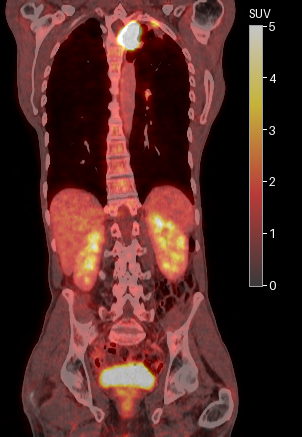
[18F]FDG PET/CT, coronal slice; fused image.
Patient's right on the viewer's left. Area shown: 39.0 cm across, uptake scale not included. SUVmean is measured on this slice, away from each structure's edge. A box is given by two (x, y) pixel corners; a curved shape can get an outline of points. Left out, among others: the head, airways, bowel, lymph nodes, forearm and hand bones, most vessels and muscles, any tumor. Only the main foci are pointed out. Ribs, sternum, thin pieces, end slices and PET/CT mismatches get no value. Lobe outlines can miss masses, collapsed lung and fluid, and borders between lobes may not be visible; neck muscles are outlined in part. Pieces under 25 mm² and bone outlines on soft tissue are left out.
The plane lies in the back part of the trunk.
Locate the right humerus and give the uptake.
At (21, 0)-(42, 23); mean SUV 0.4.
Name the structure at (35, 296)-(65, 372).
Right gluteus medius, mean SUV 0.6.
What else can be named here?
Right femur: (29, 394)-(33, 402)
Right clavicle: (61, 6)-(73, 16); mean SUV 0.6
Sacrum: (109, 330)-(144, 344) and (88, 326)-(96, 340); mean SUV 1.6
Left ribs: outline (145, 13) (145, 14) (146, 15) (148, 15) (148, 16) (149, 17) (150, 17) (150, 18) (151, 19) (153, 19) (153, 20) (154, 21) (156, 21) (156, 22) (157, 23) (159, 23) (160, 24) (164, 24) (164, 25) (165, 26) (166, 26) (166, 27) (167, 28) (168, 28) (168, 29) (169, 30) (170, 30) (170, 31) (171, 32) (172, 32) (173, 35) (174, 36) (175, 36) (175, 38) (173, 38) (172, 37) (170, 37) (170, 36) (169, 35) (168, 35) (168, 34) (167, 33) (166, 33) (166, 32) (165, 31) (163, 31) (162, 28) (161, 27) (160, 27) (160, 26) (158, 23) (156, 23) (155, 22) (150, 22) (150, 21) (149, 20) (140, 20) (140, 17) (141, 16) (141, 15) (144, 15) (145, 14) and (182, 49)-(190, 59) and (188, 64)-(194, 72) and (188, 77)-(194, 85) and (188, 92)-(194, 100) and (188, 109)-(192, 119) and (187, 128)-(191, 140) and (188, 152)-(192, 166) and (191, 178)-(194, 192) and (195, 210)-(198, 222) and (195, 240)-(198, 250)
Right iliac bone, acetabulum and ischium: outline (63, 289) (72, 291) (75, 320) (81, 324) (89, 323) (86, 332) (86, 348) (82, 357) (89, 384) (91, 404) (93, 407) (98, 407) (103, 413) (100, 421) (97, 421) (86, 404) (79, 402) (74, 397) (61, 378) (60, 371) (70, 348) (70, 313) (68, 312) (68, 302) (62, 293); mean SUV 0.7
Right paraspinal muscles: (97, 0)-(114, 12); mean SUV 0.8
Right kidney: (73, 225)-(103, 290); mean SUV 2.9, above the liver
Lower lobe of the left lung: (129, 77)-(192, 202); mean SUV 0.5, well below the liver
Right ribs: (101, 24)-(105, 33) and (51, 43)-(58, 57) and (44, 68)-(50, 76) and (41, 81)-(46, 91) and (41, 96)-(45, 106) and (42, 113)-(46, 125) and (45, 131)-(48, 145) and (46, 154)-(49, 168) and (43, 182)-(46, 196) and (45, 210)-(49, 224) and (52, 240)-(55, 250)
Lower lobe of the right lung: (46, 81)-(110, 205); mean SUV 0.4, well below the liver
Left scapula: (200, 69)-(212, 123) and (190, 23)-(209, 44) and (174, 6)-(182, 16); mean SUV 1.1
Left iliac bone, acetabulum and ischium: (164, 293)-(203, 404); mean SUV 0.8
Spleen: (145, 188)-(194, 232); mean SUV 1.8, similar to the liver
Liver: (50, 189)-(103, 275); mean SUV 1.9
Vertebrae (parts of 17 levels): (113, 6)-(125, 16) and (95, 8)-(102, 16) and (105, 11)-(140, 25) and (105, 24)-(125, 44) and (106, 47)-(123, 61) and (107, 60)-(120, 76) and (110, 77)-(119, 89) and (111, 92)-(116, 93) and (110, 101)-(116, 104) and (108, 107)-(120, 121) and (106, 124)-(123, 140) and (106, 141)-(128, 157) and (106, 158)-(133, 177) and (106, 176)-(136, 198) and (108, 197)-(137, 215) and (132, 221)-(138, 233) and (111, 223)-(119, 235) and outline (134, 238) (141, 248) (145, 248) (145, 252) (134, 255) (133, 273) (129, 271) (129, 261) (126, 260) (122, 275) (120, 263) (118, 262) (120, 257) (117, 254) (104, 256) (104, 251) (105, 249) (111, 251) (115, 245) (115, 240) (117, 240) (119, 242) (119, 252) (121, 253) (123, 248) (132, 245) and (113, 263)-(149, 295) and (99, 270)-(104, 278) and outline (113, 285) (116, 285) (116, 293) (121, 298) (125, 294) (130, 294) (133, 298) (138, 293) (139, 285) (141, 285) (142, 293) (145, 296) (148, 293) (150, 295) (147, 299) (143, 299) (140, 295) (137, 298) (138, 307) (136, 308) (134, 308) (128, 297) (121, 307) (117, 307) (117, 296) (113, 295) (112, 292) and (99, 304)-(121, 320) and (134, 304)-(153, 322) and (113, 319)-(142, 329); mean SUV 1.7
Left iliacus muscle: (164, 306)-(187, 329); mean SUV 0.9
Left gluteus minimus: outline (188, 330) (192, 330) (196, 350) (208, 373) (208, 383) (203, 380) (188, 348); mean SUV 0.7
Upper lobe of the right lung: (46, 19)-(108, 112); mean SUV 0.4, well below the liver
Upper lobe of the left lung: (126, 26)-(189, 91); mean SUV 0.5, well below the liver
Left psoas muscle: (144, 231)-(147, 241) and (149, 261)-(152, 265)
Left kidney: (146, 218)-(187, 278); mean SUV 2.8, above the liver
Left gluteus medius: (193, 302)-(231, 383); mean SUV 0.7
Right iliopsoas muscle: (76, 298)-(89, 320)
Left ischiopubic ramus and ischium: (151, 409)-(161, 423); mean SUV 0.9
Aorta: (120, 64)-(135, 132); mean SUV 1.4, below the liver
Right gluteus maximus: (48, 424)-(63, 436) and (34, 379)-(39, 391)
Left paraspinal muscles: (124, 0)-(137, 10); mean SUV 0.7
Left humerus: (191, 0)-(223, 31); mean SUV 0.3
Right scapula: outline (58, 9) (63, 11) (64, 18) (62, 22) (54, 23) (42, 39) (37, 49) (33, 66) (32, 102) (36, 109) (36, 113) (34, 113) (30, 96) (32, 93) (31, 71) (35, 53) (35, 34) (30, 24) (39, 19) (41, 15) (45, 13) (52, 15); mean SUV 0.9
Left femur: (198, 388)-(232, 427) and (179, 371)-(197, 393); mean SUV 0.3
Right gluteus minimus: outline (66, 339) (67, 352) (65, 353) (65, 357) (56, 372) (57, 364) (63, 350) (64, 341)
Left clavicle: (163, 6)-(172, 14)
On PET there is increased uptake at (154, 218)-(162, 230), (167, 223)-(171, 228) and (179, 238)-(180, 245), in or next to the left kidney (brightest of these: peak above the display maximum of SUV 5). On PET there is increased uptake at (86, 259)-(90, 267) and (90, 234)-(97, 248), in or next to the right kidney (brightest of these: peak above the display maximum of SUV 5).
There is a focus of increased uptake in the chest, left of the midline, next to the upper lobe of the left lung and the spine (peak above the display maximum of SUV 5), at (117, 21)-(141, 50).
There is also increased uptake at (101, 364)-(153, 387) (peak above the display maximum of SUV 5).